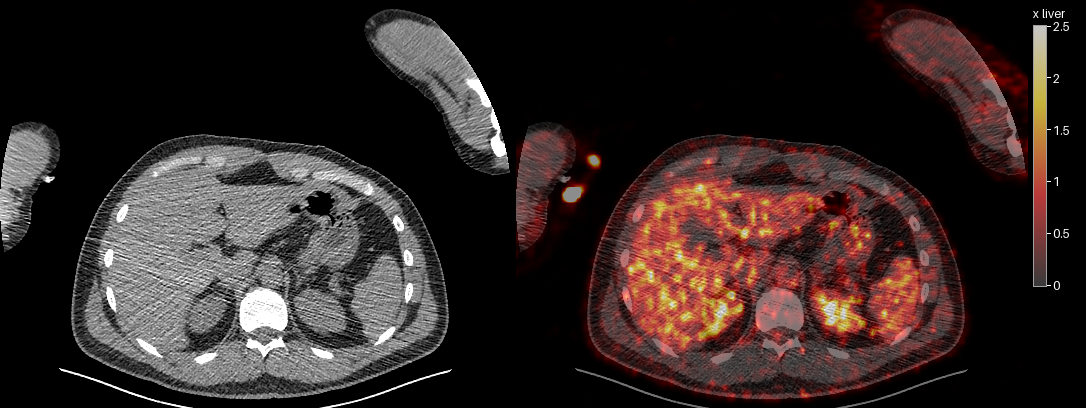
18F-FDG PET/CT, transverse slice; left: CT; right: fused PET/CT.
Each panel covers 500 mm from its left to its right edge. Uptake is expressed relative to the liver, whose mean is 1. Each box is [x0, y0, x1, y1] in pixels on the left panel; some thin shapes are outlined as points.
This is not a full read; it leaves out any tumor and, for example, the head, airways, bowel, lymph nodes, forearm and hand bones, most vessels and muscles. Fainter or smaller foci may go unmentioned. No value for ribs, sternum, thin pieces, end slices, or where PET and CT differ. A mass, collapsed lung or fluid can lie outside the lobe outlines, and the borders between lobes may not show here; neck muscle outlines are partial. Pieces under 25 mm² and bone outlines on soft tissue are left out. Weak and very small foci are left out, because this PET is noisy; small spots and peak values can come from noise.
Abdominal level.
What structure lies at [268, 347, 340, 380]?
Left deep back muscles, mean uptake 0.1 times the liver's.
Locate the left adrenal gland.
At [296, 274, 306, 287].
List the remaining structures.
Inferior vena cava: [216, 260, 251, 284]; mean uptake 0.7 times the liver's
Portal and splenic vein: [192, 245, 221, 259]; mean uptake 0.8 times the liver's
Spleen: [348, 254, 401, 339]; mean uptake 1.0 times the liver's
Right adrenal gland: [218, 285, 231, 291]
Right deep back muscles: [188, 346, 259, 380]; mean uptake 0.1 times the liver's
Stomach: [284, 189, 360, 270]; mean uptake 0.6 times the liver's; in or next to it: peak uptake 2.3 times the liver's mean
Vertebra: [240, 290, 287, 331] and [248, 338, 282, 356]; mean uptake 0.3 times the liver's
Left ribs: [394, 215, 402, 229] and [405, 250, 411, 265] and [406, 283, 411, 300] and [375, 327, 394, 343] and [312, 348, 333, 357]
Right kidney: [193, 298, 225, 331]; mean uptake 1.8 times the liver's
Left humerus: [491, 115, 505, 156]
Right ribs: [117, 204, 126, 220] and [104, 249, 113, 265] and [106, 287, 114, 309] and [137, 338, 160, 356] and [195, 354, 214, 362]
Aorta: [261, 266, 283, 288]; mean uptake 0.6 times the liver's
Left kidney: [296, 291, 343, 331]; mean uptake 1.9 times the liver's
Liver: [112, 171, 318, 350]; mean uptake on this slice 1.0 times the whole liver's mean
Increased uptake in or close to the left kidney lies at [307, 301, 321, 324] and [324, 305, 331, 319]; highest among them: peak above 2.5 times the liver's mean, the top of the scale. Increased uptake in or close to the right kidney lies at [195, 322, 202, 331], [199, 303, 210, 319] and [212, 292, 217, 297]; highest among them: peak above 2.5 times the liver's mean, the top of the scale.
A focus of increased uptake lies beside the right arm, where the CT shows air, at [47, 187, 65, 201]; peak above 2.5 times the liver's mean, the top of the scale. A focus of increased uptake lies beside the right arm, where the CT shows air, at [73, 156, 82, 164]; peak above 2.5 times the liver's mean, the top of the scale. Uptake in or beside an arm can be tracer in a vein, in tubing or on the skin.